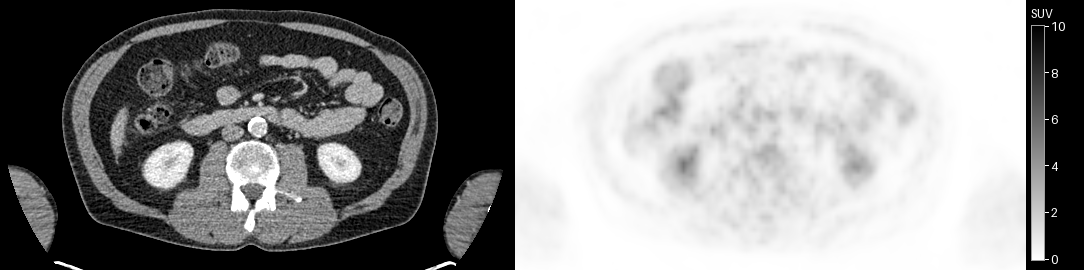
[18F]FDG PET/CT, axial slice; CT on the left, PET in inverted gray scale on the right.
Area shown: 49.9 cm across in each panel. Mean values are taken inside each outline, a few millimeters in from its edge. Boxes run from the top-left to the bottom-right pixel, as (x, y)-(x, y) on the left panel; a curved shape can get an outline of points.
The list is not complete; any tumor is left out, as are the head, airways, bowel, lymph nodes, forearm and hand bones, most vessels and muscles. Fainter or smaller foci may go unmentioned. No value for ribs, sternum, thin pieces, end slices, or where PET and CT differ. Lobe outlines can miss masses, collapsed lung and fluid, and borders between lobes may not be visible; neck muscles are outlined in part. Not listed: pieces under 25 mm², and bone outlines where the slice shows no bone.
Abdomen.
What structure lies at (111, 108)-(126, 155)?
Liver.
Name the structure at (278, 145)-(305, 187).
Left psoas, SUVmean 0.7.
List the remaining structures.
Inferior vena cava: (221, 125)-(243, 140); SUVmean 1.8
Left kidney: (317, 142)-(360, 181); SUVmean 2.6
Aorta: (248, 118)-(267, 137); SUVmean 1.4
Left deep back muscles: (260, 201)-(331, 240); SUVmean 0.6
Vertebrae (parts of two levels): (226, 141)-(277, 210) and (284, 193)-(300, 201) and (238, 198)-(247, 209) and (257, 198)-(268, 209) and (244, 213)-(254, 230); SUVmean 2.0
Right psoas: (200, 144)-(225, 192); SUVmean 1.1
Right deep back muscles: (174, 202)-(243, 241); SUVmean 0.8
Right kidney: (143, 141)-(193, 187); SUVmean 2.8
Increased uptake in or close to the right kidney lies at (164, 157)-(177, 172); peak SUV 5.4 in this picture.